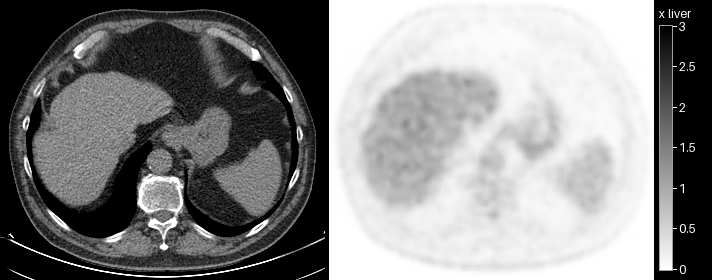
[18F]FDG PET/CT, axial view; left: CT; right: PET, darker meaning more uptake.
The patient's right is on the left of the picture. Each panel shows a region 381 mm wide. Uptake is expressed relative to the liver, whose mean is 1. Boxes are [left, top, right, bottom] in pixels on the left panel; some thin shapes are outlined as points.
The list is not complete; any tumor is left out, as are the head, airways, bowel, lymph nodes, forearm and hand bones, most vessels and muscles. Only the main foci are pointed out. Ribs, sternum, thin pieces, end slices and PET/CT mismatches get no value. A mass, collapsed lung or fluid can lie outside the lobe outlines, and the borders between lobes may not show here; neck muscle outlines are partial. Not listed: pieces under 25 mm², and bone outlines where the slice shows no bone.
Lower chest and upper abdomen.
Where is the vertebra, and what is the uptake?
At [139, 175, 181, 212] and [149, 219, 176, 239] and [161, 242, 165, 248]; mean uptake 0.5 times the liver's.
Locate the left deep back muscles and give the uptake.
At [169, 229, 218, 253]; mean uptake 0.2 times the liver's.
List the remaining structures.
Right ribs: [34, 80, 43, 95] and [23, 116, 28, 130] and [24, 157, 31, 175] and [48, 210, 67, 229] and [105, 232, 124, 242]
Liver: [33, 71, 173, 202]; mean uptake on this slice 0.9 times the whole liver's mean
Right lower lobe: outline 37,102 40,107 38,123 29,139 32,167 41,187 71,212 90,214 104,207 114,196 116,181 125,163 144,145 150,144 149,152 138,167 134,180 132,216 123,229 104,237 80,233 44,202 34,180 27,146 30,117; mean uptake 0.2 times the liver's
Right deep back muscles: [109, 231, 158, 254]; mean uptake 0.2 times the liver's
Stomach: [175, 107, 230, 164]; mean uptake 0.7 times the liver's
Spleen: [215, 139, 280, 215]; mean uptake 0.6 times the liver's
Inferior vena cava: [116, 134, 134, 153]
Left ribs: [284, 86, 291, 101] and [297, 127, 302, 140] and [289, 170, 298, 187] and [247, 220, 268, 236] and [194, 225, 213, 237]
Left upper lobe: [252, 62, 273, 80]
Aorta: [147, 149, 172, 174]; mean uptake 0.7 times the liver's
Left lower lobe: outline 184,195 197,211 226,227 241,227 259,220 279,203 268,216 250,228 233,235 220,235 198,224 185,202 and outline 274,80 282,89 295,122 297,156 291,175 293,130 288,108 277,94 263,87 267,81